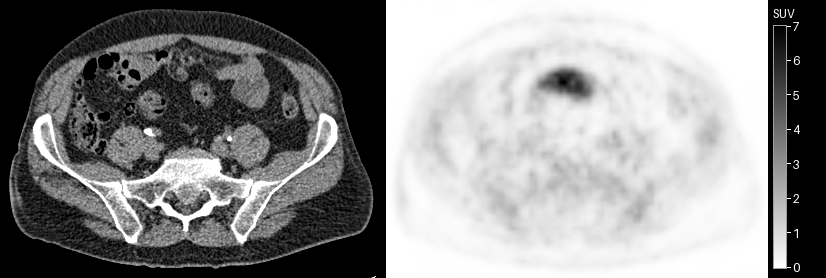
PET/CT with FDG, transverse slice; CT on the left, PET in inverted gray scale on the right.
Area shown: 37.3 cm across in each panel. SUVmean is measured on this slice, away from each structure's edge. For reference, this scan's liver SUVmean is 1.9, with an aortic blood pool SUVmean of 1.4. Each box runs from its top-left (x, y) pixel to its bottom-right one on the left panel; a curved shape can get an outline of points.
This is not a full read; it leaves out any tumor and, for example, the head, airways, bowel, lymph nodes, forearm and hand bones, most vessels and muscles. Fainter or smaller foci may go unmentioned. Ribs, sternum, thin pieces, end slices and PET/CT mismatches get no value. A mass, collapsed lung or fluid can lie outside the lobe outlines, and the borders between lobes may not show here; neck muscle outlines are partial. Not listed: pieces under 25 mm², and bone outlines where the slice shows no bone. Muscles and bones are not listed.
Pelvic level.
[{"structure": "left iliac artery", "location": "(223, 132) to (231, 140)"}, {"structure": "right iliac artery", "location": "(145, 129) to (159, 136)"}, {"structure": "left iliac vein", "location": "(211, 141) to (230, 157)", "uptake": "SUVmean 1.3, below the liver"}, {"structure": "right iliac vein", "location": "(143, 140) to (158, 160)", "uptake": "SUVmean 1.2, below the liver"}]
Further areas of uptake in the abdomen or pelvis: (156, 70) to (202, 95); peak above SUV 7, the top of the scale.